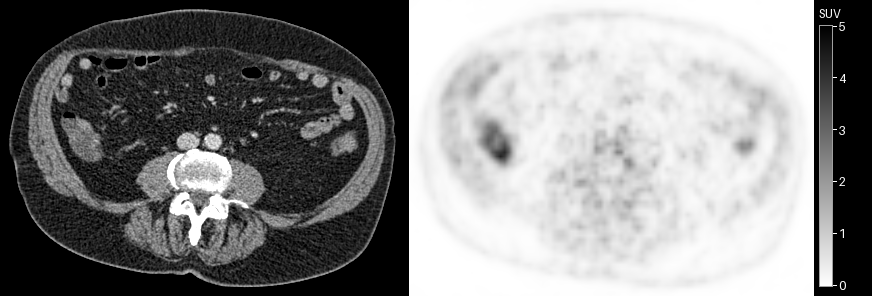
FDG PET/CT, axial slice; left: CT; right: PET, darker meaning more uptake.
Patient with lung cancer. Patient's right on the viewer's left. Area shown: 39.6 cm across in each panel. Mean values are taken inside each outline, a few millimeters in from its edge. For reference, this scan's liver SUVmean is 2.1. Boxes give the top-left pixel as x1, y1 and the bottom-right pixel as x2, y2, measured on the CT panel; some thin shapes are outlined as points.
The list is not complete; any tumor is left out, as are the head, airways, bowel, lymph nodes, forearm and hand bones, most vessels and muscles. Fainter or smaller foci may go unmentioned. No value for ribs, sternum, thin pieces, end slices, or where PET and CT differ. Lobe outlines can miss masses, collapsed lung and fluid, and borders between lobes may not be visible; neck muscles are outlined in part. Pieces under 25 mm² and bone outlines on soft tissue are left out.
The slice passes through the abdomen.
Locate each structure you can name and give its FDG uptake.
| Structure | Location | Uptake |
|---|---|---|
| aorta | x1=204 y1=133 x2=221 y2=149 | SUVmean 1.3, below the liver |
| inferior vena cava | x1=177 y1=132 x2=198 y2=149 | SUVmean 1.1, below the liver |
| left deep back muscles | x1=205 y1=215 x2=263 y2=263 | SUVmean 0.6 |
| right deep back muscles | x1=127 y1=213 x2=184 y2=257 | SUVmean 0.6 |
| left psoas | x1=233 y1=161 x2=261 y2=201 | SUVmean 0.6 |
| right psoas | x1=140 y1=156 x2=167 y2=197 | SUVmean 0.8 |
| vertebrae (parts of two levels) | x1=180 y1=152 x2=228 y2=192 and x1=170 y1=192 x2=189 y2=212 and outline 216,193 225,199 244,202 247,206 245,208 240,204 231,203 227,207 226,217 222,217 219,209 210,201 211,196 and outline 185,201 191,203 197,216 209,205 220,216 208,216 201,223 200,236 194,245 190,241 193,225 190,217 183,212 176,213 | SUVmean 1.2 |
There is also increased uptake at x1=90 y1=151 x2=96 y2=156 (peak SUV 4.3 in this picture), outside the named organs.